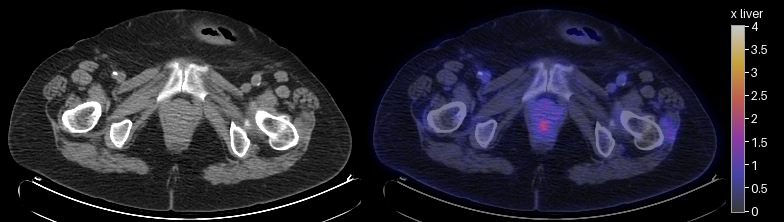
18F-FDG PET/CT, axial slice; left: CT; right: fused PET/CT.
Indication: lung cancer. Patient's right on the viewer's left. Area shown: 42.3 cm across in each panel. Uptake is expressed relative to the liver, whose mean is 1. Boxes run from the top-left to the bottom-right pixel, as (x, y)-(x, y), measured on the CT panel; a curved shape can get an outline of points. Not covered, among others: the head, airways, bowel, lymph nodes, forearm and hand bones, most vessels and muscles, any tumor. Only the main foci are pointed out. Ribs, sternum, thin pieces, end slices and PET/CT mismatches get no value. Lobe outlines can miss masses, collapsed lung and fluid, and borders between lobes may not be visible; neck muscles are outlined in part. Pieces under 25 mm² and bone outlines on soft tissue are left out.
Pelvis.
Outlined structures:
- Left femoral artery: (252, 75)-(260, 85)
- Left femoral vein: (241, 83)-(250, 91)
- Left gluteus maximus: (205, 153)-(298, 184); about 0.2 x liver
- Right gluteus maximus: (60, 140)-(147, 172); about 0.2 x liver
- Left iliopsoas muscle: (259, 91)-(278, 110); about 0.3 x liver
- Right iliopsoas muscle: (89, 85)-(103, 100)
- Left pubis: (182, 64)-(206, 98); about 0.5 x liver
- Left ischium: (230, 123)-(249, 156); about 0.4 x liver
- Right pubis: (157, 62)-(182, 100); about 0.6 x liver
- Right ischium: (110, 119)-(130, 147); about 0.4 x liver
- Left femur: (254, 108)-(298, 149); about 0.2 x liver
- Right femur: (62, 101)-(101, 132); about 0.3 x liver